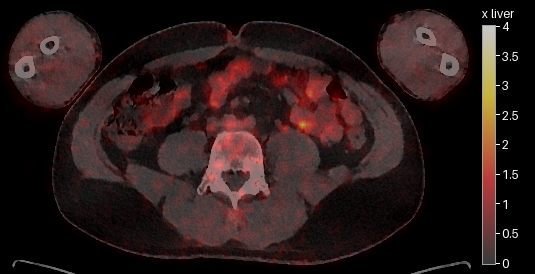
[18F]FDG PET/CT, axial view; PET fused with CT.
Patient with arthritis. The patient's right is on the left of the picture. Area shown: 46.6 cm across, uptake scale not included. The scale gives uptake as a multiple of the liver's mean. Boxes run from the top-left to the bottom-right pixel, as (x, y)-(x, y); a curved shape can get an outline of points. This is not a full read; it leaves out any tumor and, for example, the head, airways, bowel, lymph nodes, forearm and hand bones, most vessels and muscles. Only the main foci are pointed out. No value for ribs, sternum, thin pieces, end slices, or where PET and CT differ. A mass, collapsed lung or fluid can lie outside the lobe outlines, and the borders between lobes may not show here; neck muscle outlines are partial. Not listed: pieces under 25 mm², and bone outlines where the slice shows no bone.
The slice passes through the abdomen.
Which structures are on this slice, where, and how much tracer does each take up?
| Structure | Location | Uptake |
|---|---|---|
| left common iliac artery | (244, 116)-(255, 127) | - |
| right common iliac artery | (224, 114)-(235, 121) | - |
| left common iliac vein | (224, 121)-(243, 129) | - |
| right common iliac vein | (208, 119)-(221, 129) | - |
| left deep back muscles | (241, 190)-(306, 246) | mean uptake 0.3 times the liver's |
| right deep back muscles | (165, 188)-(227, 243) | mean uptake 0.2 times the liver's |
| left psoas | (268, 130)-(315, 177) | mean uptake 0.3 times the liver's |
| right psoas | (161, 131)-(206, 172) | mean uptake 0.2 times the liver's |
| vertebra | (197, 132)-(262, 214) | mean uptake 0.8 times the liver's |